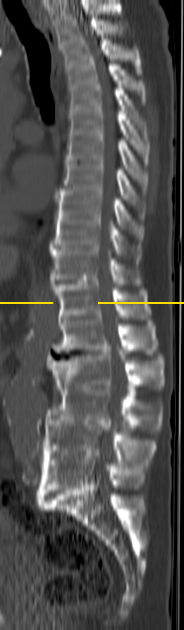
The yellow line on this side view shows where the following axial slice lies.
The line runs through the body of T12.
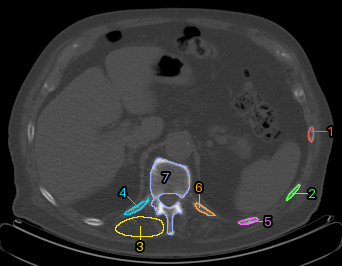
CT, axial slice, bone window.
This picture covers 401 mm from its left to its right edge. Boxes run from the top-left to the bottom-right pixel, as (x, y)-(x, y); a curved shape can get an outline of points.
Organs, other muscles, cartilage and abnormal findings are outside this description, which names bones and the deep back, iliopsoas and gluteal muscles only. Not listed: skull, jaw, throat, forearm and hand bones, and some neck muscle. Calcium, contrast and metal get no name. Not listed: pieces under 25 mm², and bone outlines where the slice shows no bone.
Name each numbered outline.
1: left 9th rib
2: left 10th rib
3: right deep back muscles
4: right 12th rib
5: left 11th rib
6: left 12th rib
7: T12 vertebra
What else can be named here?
Left 8th rib: (295, 90)-(304, 101)
Right 8th rib: (42, 83)-(52, 92)
Right 9th rib: (28, 122)-(33, 141)
Right 10th rib: (40, 187)-(55, 205)
Right 11th rib: (83, 218)-(103, 225)
Left deep back muscles: (176, 215)-(218, 238)